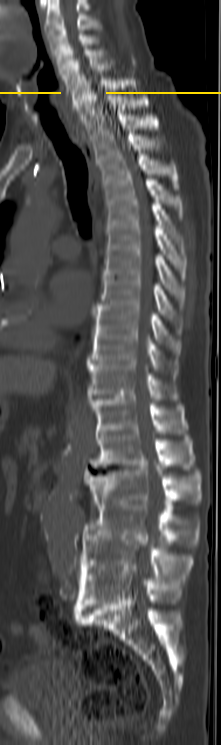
The yellow line on this side view shows where the following axial slice lies.
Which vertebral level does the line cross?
Level: C6.
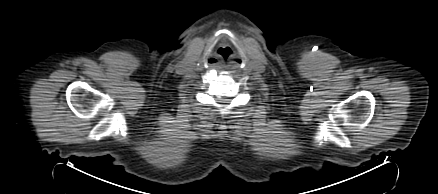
Transverse CT slice, soft-tissue window.
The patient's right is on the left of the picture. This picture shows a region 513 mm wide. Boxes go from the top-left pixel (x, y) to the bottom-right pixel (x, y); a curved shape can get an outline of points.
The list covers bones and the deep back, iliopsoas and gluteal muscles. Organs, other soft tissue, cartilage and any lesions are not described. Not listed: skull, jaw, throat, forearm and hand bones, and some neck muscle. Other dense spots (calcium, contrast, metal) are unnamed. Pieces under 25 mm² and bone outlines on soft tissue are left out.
C6 vertebra: (202, 71) to (246, 95) and (239, 99) to (248, 104). The part of C7 is at (196, 93) to (215, 104) and (228, 94) to (248, 107). The left clavicle is at (316, 123) to (323, 141). The right clavicle is at (116, 113) to (126, 135). Left humerus: (330, 91) to (374, 128). Right humerus: (66, 81) to (112, 118). The left scapula is at (323, 117) to (349, 146). The right scapula is at (89, 109) to (119, 139). Left deep back muscles (part): (229, 109) to (249, 136). The right deep back muscles (part) are at (190, 107) to (215, 133).